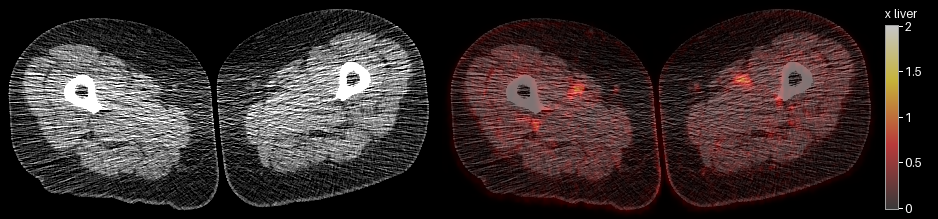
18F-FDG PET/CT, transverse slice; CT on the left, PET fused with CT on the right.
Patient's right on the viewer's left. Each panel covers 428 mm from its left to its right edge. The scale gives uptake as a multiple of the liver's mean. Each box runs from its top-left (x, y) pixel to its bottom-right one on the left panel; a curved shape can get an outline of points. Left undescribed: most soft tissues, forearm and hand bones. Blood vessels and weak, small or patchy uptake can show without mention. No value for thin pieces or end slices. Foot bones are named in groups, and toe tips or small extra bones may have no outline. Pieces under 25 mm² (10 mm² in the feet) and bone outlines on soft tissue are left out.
The slice passes through the thighs.
| Structure | Location | Uptake |
|---|---|---|
| left femur | (335, 61) to (370, 100) | mean uptake 0.1 times the liver's |
| right femur | (63, 74) to (101, 113) | mean uptake 0.1 times the liver's |